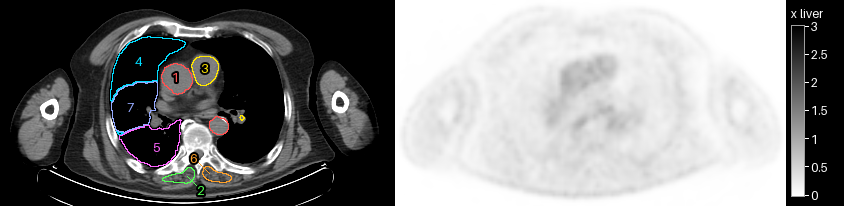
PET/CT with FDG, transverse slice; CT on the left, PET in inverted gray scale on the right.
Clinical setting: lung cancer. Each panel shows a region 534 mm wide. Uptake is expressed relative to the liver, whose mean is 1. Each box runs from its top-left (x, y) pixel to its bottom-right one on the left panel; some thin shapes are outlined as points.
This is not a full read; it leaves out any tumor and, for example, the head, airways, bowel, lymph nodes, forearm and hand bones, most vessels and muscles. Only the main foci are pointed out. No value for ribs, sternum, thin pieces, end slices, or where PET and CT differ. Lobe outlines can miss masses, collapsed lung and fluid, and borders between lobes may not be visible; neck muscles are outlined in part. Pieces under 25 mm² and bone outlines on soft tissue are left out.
Chest.
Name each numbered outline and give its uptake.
1: aorta, mean uptake 0.8 times the liver's
2: right deep back muscles, mean uptake 0.3 times the liver's
3: pulmonary artery, mean uptake 0.8 times the liver's
4: right upper lobe, mean uptake 0.2 times the liver's
5: right lower lobe, mean uptake 0.4 times the liver's
6: left deep back muscles, mean uptake 0.4 times the liver's
7: right middle lobe, mean uptake 0.3 times the liver's
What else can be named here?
Left lower lobe: (217, 101) to (283, 163); mean uptake 0.3 times the liver's
Left upper lobe: (193, 37) to (283, 109); mean uptake 0.2 times the liver's
Left humerus: (332, 91) to (348, 112); mean uptake 0.2 times the liver's
Right humerus: (40, 99) to (58, 119); mean uptake 0.1 times the liver's
Sternum: (175, 25) to (206, 36)
Vertebrae (parts of two levels): (196, 125) to (206, 129) and outline (188, 128) (191, 129) (186, 139) (189, 142) (198, 139) (205, 144) (209, 143) (208, 154) (219, 163) (220, 170) (208, 161) (190, 162) (181, 172) (175, 170) (180, 160) (187, 154) (184, 132) and (200, 128) to (208, 133) and (194, 162) to (204, 172)
Right ribs: (118, 34) to (135, 51) and (106, 118) to (117, 147) and outline (182, 146) (184, 153) (177, 159) (171, 171) (162, 174) (154, 172) (172, 161) (178, 155) and (128, 159) to (143, 172)
Left ribs: (251, 37) to (272, 55) and (284, 94) to (290, 120) and (265, 143) to (281, 164) and outline (212, 146) (230, 164) (247, 167) (253, 172) (240, 173) (224, 167) (222, 162) (212, 154)